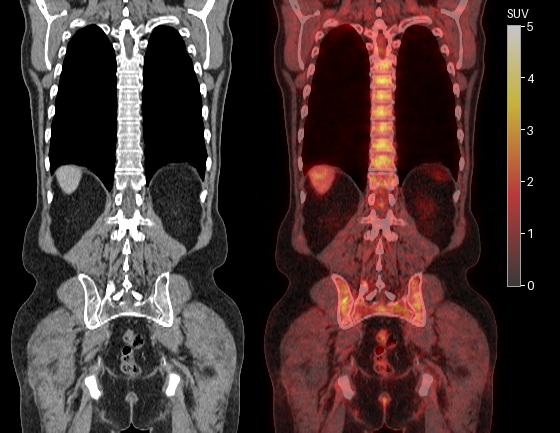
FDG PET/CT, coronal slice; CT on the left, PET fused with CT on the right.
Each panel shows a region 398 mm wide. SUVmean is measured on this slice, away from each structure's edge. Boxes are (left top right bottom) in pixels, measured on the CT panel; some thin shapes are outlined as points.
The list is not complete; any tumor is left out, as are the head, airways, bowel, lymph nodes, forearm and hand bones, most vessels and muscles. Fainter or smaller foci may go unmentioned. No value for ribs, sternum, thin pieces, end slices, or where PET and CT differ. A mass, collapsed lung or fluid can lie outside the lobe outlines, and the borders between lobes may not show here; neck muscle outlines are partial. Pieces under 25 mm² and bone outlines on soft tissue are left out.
The plane lies in the back part of the trunk.
Structures:
Liver: (56 165 81 192); SUVmean about 2.0
Left lower lobe: (142 49 206 183); SUVmean about 0.3, well below the liver
Right lower lobe: (49 67 115 188); SUVmean about 0.3, well below the liver
Left upper lobe: (148 26 183 51); SUVmean about 0.4, well below the liver
Right upper lobe: (59 26 115 85); SUVmean about 0.4, well below the liver
Left deep back muscles: (131 232 167 284) and (129 0 145 23); SUVmean about 0.9
Right deep back muscles: (90 236 121 284) and (104 0 121 25); SUVmean about 1.0
Left gluteus maximus: (186 302 233 432); SUVmean about 0.8
Right gluteus maximus: (31 307 73 432); SUVmean about 0.8
Left gluteus medius: (169 274 191 310); SUVmean about 0.8
Right gluteus medius: (59 277 84 316); SUVmean about 0.8
Left ilium: (153 272 172 325); SUVmean about 2.1
Left ischium: (167 375 178 395); SUVmean about 1.1
Right ilium: (78 274 100 329); SUVmean about 2.2
Right ischium: (85 377 98 398); SUVmean about 1.2
Sacrum: (98 291 159 323) and (113 291 122 299); SUVmean about 2.0
Left scapula: outline 207,0 214,1 205,17 205,25 208,32 208,65 204,68 206,30 203,21 189,12 189,9 200,11; SUVmean about 1.1
Right scapula: outline 35,0 43,0 49,15 64,11 61,20 58,20 59,17 57,16 52,19 48,26 46,53 49,68 45,61 47,22; SUVmean about 0.8
Vertebrae (parts of 18 levels): (123 0 127 1) and (122 7 127 16) and (120 19 133 29) and (130 24 145 38) and (110 28 123 38) and (120 39 124 57) and (134 39 138 57) and (118 58 139 72) and (117 75 139 87) and (118 90 139 104) and (118 105 140 119) and (117 122 140 136) and (117 137 141 151) and (116 154 142 170) and (115 172 143 188) and (115 193 120 203) and (135 193 141 203) and outline 118,210 120,210 121,221 122,219 131,219 135,210 138,210 139,215 144,219 150,219 152,224 141,224 140,222 136,224 136,239 132,237 128,228 118,239 120,225 117,222 106,222 108,217 114,217 and (111 231 116 239) and (139 232 144 239) and (122 240 129 254) and (123 257 128 271) and (123 276 130 290); SUVmean about 2.5
Right ribs: (71 21 84 27) and (99 24 109 33) and (62 32 70 40) and (113 43 118 50) and (59 47 65 57) and (116 54 119 63) and (54 64 60 78) and (50 84 56 98) and (48 105 54 119) and (45 129 50 141) and (45 156 48 170) and (48 191 51 201)
Left ribs: (145 17 178 31) and (179 28 188 36) and (140 39 146 48) and (188 45 194 55) and (139 54 142 63) and (193 64 200 76) and (139 71 141 78) and (200 84 205 96) and (201 107 206 119) and (204 129 209 141) and (206 157 210 170) and (143 180 144 185) and (200 189 206 201)